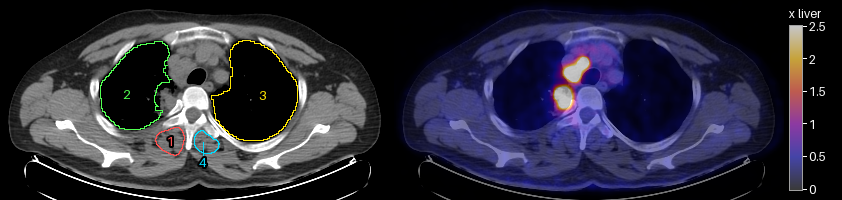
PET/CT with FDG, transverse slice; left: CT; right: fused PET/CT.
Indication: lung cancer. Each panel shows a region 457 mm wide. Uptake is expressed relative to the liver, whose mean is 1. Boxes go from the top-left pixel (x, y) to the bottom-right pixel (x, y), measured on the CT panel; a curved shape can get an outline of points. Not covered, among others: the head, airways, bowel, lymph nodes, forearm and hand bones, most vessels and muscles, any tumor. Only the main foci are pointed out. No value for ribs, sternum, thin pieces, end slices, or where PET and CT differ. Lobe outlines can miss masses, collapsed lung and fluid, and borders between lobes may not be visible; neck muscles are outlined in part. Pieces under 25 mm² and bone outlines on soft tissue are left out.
Thoracic level.
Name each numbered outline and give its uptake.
1: right deep back muscles, mean uptake 0.3 times the liver's
2: right upper lobe, mean uptake 0.2 times the liver's
3: left upper lobe, mean uptake 0.2 times the liver's
4: left deep back muscles, mean uptake 0.3 times the liver's
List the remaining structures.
Left scapula: outline (318, 124) (327, 125) (328, 130) (313, 133) (303, 144) (283, 153) (278, 159) (278, 167) (266, 163) (260, 163) (254, 167) (258, 160) (277, 155) (302, 143)
Right scapula: outline (64, 120) (70, 121) (85, 140) (109, 151) (128, 153) (131, 160) (119, 157) (104, 166) (102, 164) (104, 156) (94, 145) (83, 141) (72, 129) (60, 129) (56, 125) (57, 121)
Sternum: (173, 26) to (228, 42)
Vertebrae (parts of two levels): (183, 87) to (207, 108) and outline (186, 104) (189, 105) (184, 111) (186, 122) (164, 127) (163, 123) (180, 113) and (196, 115) to (206, 123) and (206, 125) to (218, 137) and (186, 126) to (196, 149)
Right ribs: (114, 42) to (132, 62) and (91, 80) to (97, 98) and (170, 101) to (180, 114) and (97, 115) to (117, 135)
Left ribs: (260, 38) to (274, 50) and (299, 77) to (305, 105) and outline (207, 109) (223, 130) (242, 145) (264, 143) (285, 134) (269, 148) (245, 150) (218, 132) (206, 115)
There is a focus of increased uptake in the chest, near the midline, next to the right upper lobe (peak over 2.5 x liver, where the scale ends), at (167, 55) to (196, 83). There is a focus of increased uptake in the chest, right of the midline, next to the right upper lobe and a right rib (peak over 2.5 x liver, where the scale ends), at (159, 84) to (180, 110).